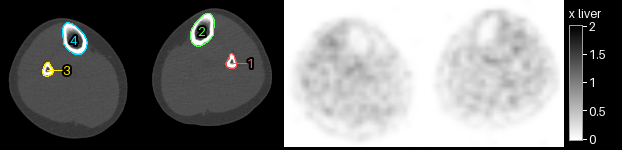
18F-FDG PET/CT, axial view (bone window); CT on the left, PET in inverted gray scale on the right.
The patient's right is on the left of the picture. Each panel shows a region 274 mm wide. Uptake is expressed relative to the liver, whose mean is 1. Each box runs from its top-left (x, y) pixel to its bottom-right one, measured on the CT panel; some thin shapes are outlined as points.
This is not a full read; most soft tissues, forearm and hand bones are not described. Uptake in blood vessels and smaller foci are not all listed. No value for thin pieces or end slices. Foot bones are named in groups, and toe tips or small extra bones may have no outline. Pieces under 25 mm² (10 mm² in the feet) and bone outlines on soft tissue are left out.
The slice passes through the lower legs.
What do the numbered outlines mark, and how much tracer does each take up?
1: left fibula
2: left tibia, mean uptake 0.1 times the liver's
3: right fibula
4: right tibia, mean uptake 0.1 times the liver's